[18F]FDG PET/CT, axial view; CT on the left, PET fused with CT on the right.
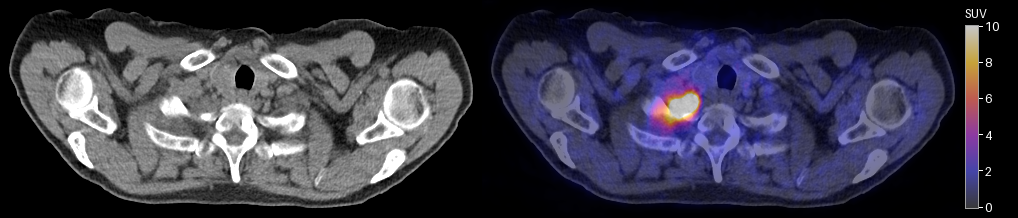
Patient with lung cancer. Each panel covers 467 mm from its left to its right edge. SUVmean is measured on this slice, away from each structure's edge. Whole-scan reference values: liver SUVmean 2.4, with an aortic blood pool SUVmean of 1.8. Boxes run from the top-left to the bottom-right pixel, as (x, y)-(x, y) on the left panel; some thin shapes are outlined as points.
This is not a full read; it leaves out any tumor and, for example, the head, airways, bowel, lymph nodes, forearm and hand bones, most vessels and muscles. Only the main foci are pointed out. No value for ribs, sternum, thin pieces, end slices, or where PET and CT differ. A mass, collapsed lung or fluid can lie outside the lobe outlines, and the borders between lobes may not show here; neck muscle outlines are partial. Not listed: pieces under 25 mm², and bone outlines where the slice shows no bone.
Lower neck and top of the chest.
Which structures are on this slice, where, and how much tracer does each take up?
Outlined structures:
Left thyroid lobe: (253, 68)-(268, 92); SUVmean 1.7, below the liver
Right thyroid lobe: (211, 64)-(235, 96); SUVmean 1.7, below the liver
Left deep back muscles: (241, 154)-(271, 181); SUVmean 1.0
Right deep back muscles: (197, 151)-(226, 176); SUVmean 1.1
Left clavicle: (261, 54)-(298, 78); SUVmean 0.9
Right clavicle: (180, 50)-(214, 70); SUVmean 1.3
Left humerus: (381, 79)-(429, 130); SUVmean 0.5
Right humerus: (56, 68)-(95, 113); SUVmean 0.4
Left scapula: (357, 109)-(404, 143) and (371, 149)-(406, 182); SUVmean 0.8
Right scapula: outline (96, 96) (98, 110) (113, 120) (115, 128) (109, 133) (94, 128) (84, 133) (90, 167) (78, 158) (67, 139) (71, 133) (84, 128) (84, 124) (70, 113) (86, 107); SUVmean 0.7
Vertebrae (parts of three levels): (224, 103)-(251, 113) and (215, 113)-(257, 181) and (214, 134)-(225, 142) and (195, 140)-(214, 156) and (255, 143)-(271, 158); SUVmean 1.5
Right ribs: (161, 99)-(192, 117) and (147, 125)-(199, 150)
Left ribs: (260, 114)-(303, 132) and (270, 143)-(302, 153)
A focus of increased uptake lies in the lower neck, right of the midline, next to the right thyroid lobe and a right rib, at (168, 80)-(220, 132); peak above SUV 10, the top of the scale.